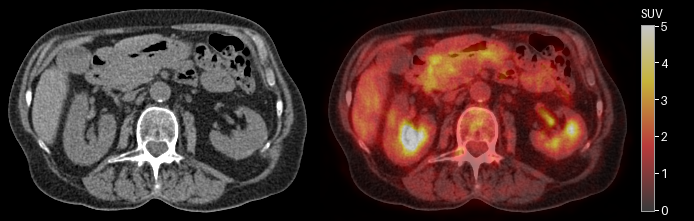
[18F]FDG PET/CT, transverse slice; CT on the left, PET fused with CT on the right.
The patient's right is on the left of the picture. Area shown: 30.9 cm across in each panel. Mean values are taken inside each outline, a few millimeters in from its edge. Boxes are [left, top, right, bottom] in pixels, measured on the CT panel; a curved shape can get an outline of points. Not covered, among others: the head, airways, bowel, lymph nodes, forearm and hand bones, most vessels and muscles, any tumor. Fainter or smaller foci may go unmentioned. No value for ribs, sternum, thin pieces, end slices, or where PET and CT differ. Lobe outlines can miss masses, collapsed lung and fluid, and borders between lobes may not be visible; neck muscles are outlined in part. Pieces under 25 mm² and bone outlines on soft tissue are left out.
Abdominal level.
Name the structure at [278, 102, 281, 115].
Left rib.
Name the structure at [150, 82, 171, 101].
Aorta, mean SUV 1.6.
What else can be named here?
Left kidney: [209, 107, 266, 158]; mean SUV 2.5
IVC: [124, 91, 135, 101]
Pancreas: [110, 62, 177, 90]; mean SUV 2.1
Right kidney: [62, 93, 115, 164]; mean SUV 2.6
Right psoas muscle: [119, 119, 129, 144]
Liver: [32, 65, 67, 143] and [115, 34, 160, 50] and [65, 37, 89, 47]; mean SUV 2.1
Left paraspinal muscles: [162, 167, 221, 200]; mean SUV 0.8
Vertebra: outline 151,107 172,112 176,122 173,151 182,158 162,161 156,169 156,178 147,160 108,161 137,148 137,121; mean SUV 2.2
Right ribs: [25, 91, 31, 104] and [39, 140, 47, 150]
Stomach with its contents: [104, 37, 189, 66]; mean SUV 2.6
Right paraspinal muscles: [87, 165, 152, 200]; mean SUV 1.0
Left psoas muscle: [182, 114, 194, 149]
Gallbladder: [56, 45, 89, 72]; mean SUV 1.1
On PET there is increased uptake at [247, 124, 254, 134], in or next to the left kidney (peak above the display maximum of SUV 5). On PET there is increased uptake at [81, 124, 104, 151], in or next to the right kidney (peak above the display maximum of SUV 5).